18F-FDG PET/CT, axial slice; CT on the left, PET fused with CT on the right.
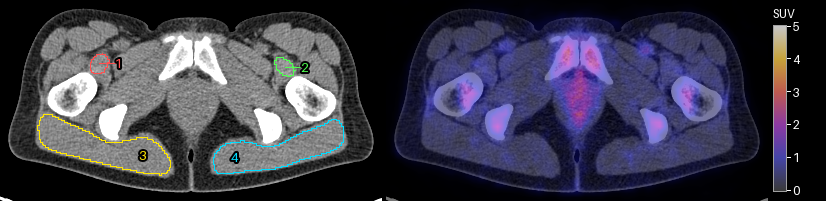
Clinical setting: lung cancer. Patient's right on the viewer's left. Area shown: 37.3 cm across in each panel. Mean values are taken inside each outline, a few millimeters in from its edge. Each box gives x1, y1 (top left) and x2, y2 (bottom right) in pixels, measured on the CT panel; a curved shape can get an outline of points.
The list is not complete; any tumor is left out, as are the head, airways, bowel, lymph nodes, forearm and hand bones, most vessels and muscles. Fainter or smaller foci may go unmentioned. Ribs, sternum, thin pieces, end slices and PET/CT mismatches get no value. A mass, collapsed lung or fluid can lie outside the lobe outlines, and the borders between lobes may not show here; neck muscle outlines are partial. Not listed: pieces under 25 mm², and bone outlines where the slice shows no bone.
The slice passes through the pelvis.
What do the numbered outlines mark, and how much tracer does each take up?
1: right iliopsoas, SUVmean 0.7
2: left iliopsoas, SUVmean 0.8
3: right gluteus maximus, SUVmean 0.4
4: left gluteus maximus, SUVmean 0.4
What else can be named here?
Left pubic bone: x1=194 y1=36 x2=226 y2=86; SUVmean 1.9
Left ischium: x1=255 y1=108 x2=282 y2=143; SUVmean 1.4
Right pubic bone: x1=158 y1=36 x2=191 y2=80; SUVmean 1.9
Right ischium: x1=98 y1=105 x2=125 y2=140; SUVmean 1.4
Left femur: x1=285 y1=76 x2=335 y2=120; SUVmean 0.9
Right femur: x1=48 y1=72 x2=96 y2=116; SUVmean 0.9